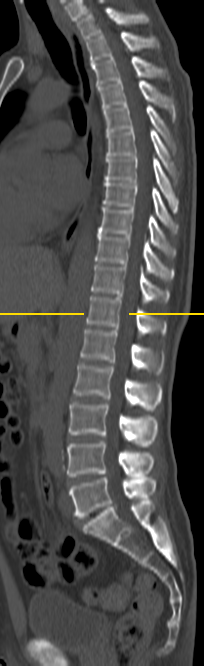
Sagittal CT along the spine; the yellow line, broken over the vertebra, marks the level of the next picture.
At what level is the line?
Level: T12.
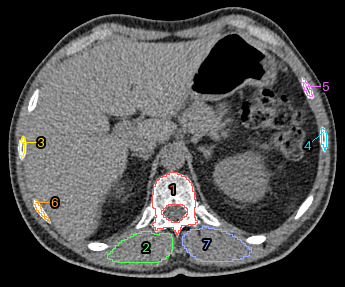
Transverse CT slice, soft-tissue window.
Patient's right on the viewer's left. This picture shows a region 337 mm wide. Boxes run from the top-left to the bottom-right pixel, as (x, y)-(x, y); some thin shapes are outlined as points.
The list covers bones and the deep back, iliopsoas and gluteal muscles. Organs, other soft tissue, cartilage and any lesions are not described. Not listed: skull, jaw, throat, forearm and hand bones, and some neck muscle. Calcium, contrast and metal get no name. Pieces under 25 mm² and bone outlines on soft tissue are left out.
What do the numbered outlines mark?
1: T12 vertebra
2: right deep back muscles
3: right 9th rib
4: left 9th rib
5: left 8th rib
6: right 10th rib
7: left deep back muscles
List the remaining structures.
Left 10th rib: (296, 196)-(312, 218)
Left 11th rib: (247, 236)-(265, 242)
Left 12th rib: (197, 207)-(220, 225)
Right 8th rib: (29, 89)-(38, 108)
Right 11th rib: (89, 243)-(105, 248)
Right 12th rib: (136, 208)-(152, 227)